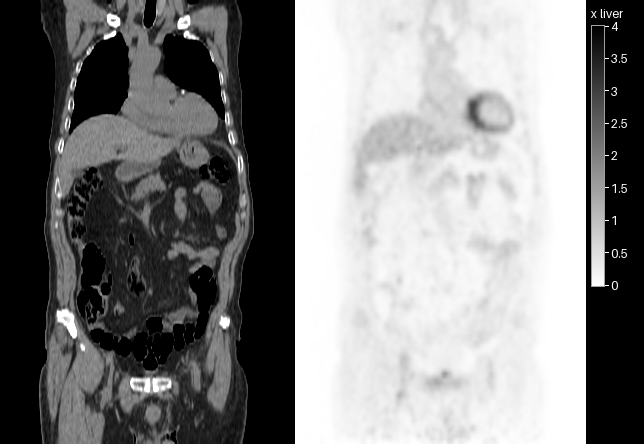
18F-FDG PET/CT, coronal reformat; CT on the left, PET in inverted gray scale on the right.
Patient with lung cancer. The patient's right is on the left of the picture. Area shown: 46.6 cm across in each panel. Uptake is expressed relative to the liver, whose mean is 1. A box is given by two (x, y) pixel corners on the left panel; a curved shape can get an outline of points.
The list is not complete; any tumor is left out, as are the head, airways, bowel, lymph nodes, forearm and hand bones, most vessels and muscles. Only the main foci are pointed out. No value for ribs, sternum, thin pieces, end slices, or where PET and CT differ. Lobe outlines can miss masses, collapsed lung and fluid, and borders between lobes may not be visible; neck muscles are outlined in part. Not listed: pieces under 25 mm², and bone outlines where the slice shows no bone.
The plane lies in the front part of the trunk.
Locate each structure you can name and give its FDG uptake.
| Structure | Location | Uptake |
|---|---|---|
| gallbladder | (71, 169)-(83, 177) | - |
| liver | (60, 113)-(179, 196) | here 0.9 times the whole liver's mean |
| lower lobe of the right lung | (70, 122)-(77, 130) | - |
| middle lobe of the right lung | (72, 84)-(127, 121) | about 0.2 x liver |
| upper lobe of the left lung | (163, 38)-(224, 115) | about 0.2 x liver |
| upper lobe of the right lung | (77, 34)-(128, 87) | about 0.2 x liver |
| pancreas | (131, 175)-(165, 202) | about 0.6 x liver |
| stomach with its contents | (179, 141)-(208, 168) and (122, 159)-(160, 177) | about 0.5 x liver |
| left lobe of the thyroid | (157, 0)-(165, 15) | - |
| right lobe of the thyroid | (139, 0)-(143, 12) | - |
| heart muscle | outline (180, 94) (198, 94) (199, 97) (204, 97) (206, 102) (213, 106) (217, 113) (217, 127) (212, 133) (204, 133) (203, 137) (196, 137) (195, 133) (185, 133) (184, 130) (178, 130) (169, 121) (166, 121) (165, 116) (169, 112) (170, 103) | about 2.1 x liver |
| right atrium | (121, 94)-(151, 130) | about 0.7 x liver |
| left ventricle | (181, 100)-(213, 130) | about 0.9 x liver |
| right ventricle | (150, 119)-(184, 137) | about 0.7 x liver |
| aorta | (130, 47)-(163, 112) | about 0.6 x liver |
| left external iliac or femoral artery | (193, 363)-(200, 390) | - |
| right external iliac or femoral artery | (106, 353)-(111, 365) | - |
| right external iliac or femoral vein | (106, 366)-(113, 390) | - |
| pulmonary trunk | (154, 75)-(174, 99) | about 0.7 x liver |
| right gluteus minimus | (62, 328)-(66, 337) | - |
| left iliopsoas muscle | (208, 338)-(214, 371) | - |
| right iliopsoas muscle | (78, 331)-(105, 393) | about 0.4 x liver |
| left pubis | (152, 378)-(171, 390) | about 0.8 x liver |
| left iliac bone | (220, 319)-(228, 327) | - |
| right iliac bone | (57, 310)-(76, 337) | about 0.6 x liver |
| right pubis | (130, 378)-(149, 390) | about 1.1 x liver |
| left clavicle | (178, 16)-(189, 27) | - |
| right clavicle | (108, 16)-(118, 27) | - |
| right ribs | (104, 31)-(115, 40) and (87, 47)-(92, 55) and (76, 63)-(81, 71) and (70, 78)-(75, 90) and (68, 100)-(73, 108) and (65, 119)-(69, 130) and (58, 141)-(63, 152) and (55, 178)-(60, 196) | - |
| left ribs | (184, 31)-(198, 40) and (210, 53)-(212, 62) and (219, 72)-(222, 83) and (221, 91)-(225, 102) and (225, 113)-(228, 124) and (229, 131)-(234, 143) and (238, 156)-(242, 171) | - |